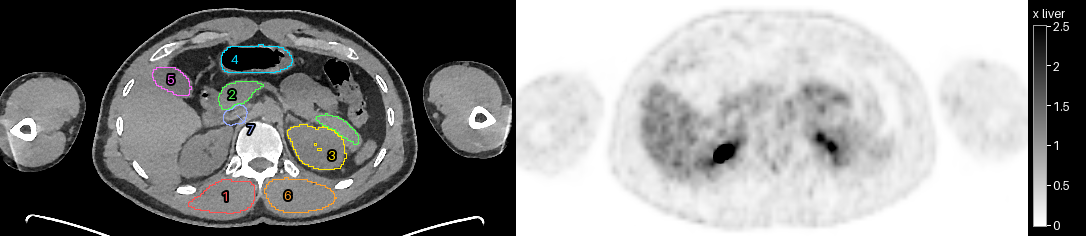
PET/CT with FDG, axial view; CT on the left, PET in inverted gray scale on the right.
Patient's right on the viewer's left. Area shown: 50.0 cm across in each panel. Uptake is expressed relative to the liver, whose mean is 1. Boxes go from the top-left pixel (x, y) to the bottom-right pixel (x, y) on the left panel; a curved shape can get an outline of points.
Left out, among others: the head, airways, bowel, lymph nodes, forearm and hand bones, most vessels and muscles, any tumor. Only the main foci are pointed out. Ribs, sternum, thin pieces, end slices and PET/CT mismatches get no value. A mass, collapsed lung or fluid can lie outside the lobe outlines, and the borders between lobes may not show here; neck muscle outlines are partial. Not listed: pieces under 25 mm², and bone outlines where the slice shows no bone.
Abdomen.
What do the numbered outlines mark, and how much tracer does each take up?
1: right deep back muscles, mean uptake 0.2 times the liver's
2: pancreas, mean uptake 0.7 times the liver's
3: left kidney, mean uptake 1.2 times the liver's
4: stomach, mean uptake 0.2 times the liver's
5: gallbladder, mean uptake 0.2 times the liver's
6: left deep back muscles, mean uptake 0.2 times the liver's
7: inferior vena cava, mean uptake 0.7 times the liver's
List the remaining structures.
Left adrenal gland: (287, 115) to (298, 121)
Right kidney: (178, 127) to (231, 177); above 2.5 times the liver's mean, the top of the scale
Liver: (124, 59) to (197, 183); here 1.0 times the whole liver's mean
Spleen: (365, 145) to (374, 155)
Aorta: (259, 102) to (280, 121); mean uptake 0.8 times the liver's
Left humerus: (470, 107) to (495, 129); mean uptake 0.1 times the liver's
Right humerus: (10, 118) to (36, 140); mean uptake 0.1 times the liver's
Vertebra: (235, 121) to (283, 163) and (244, 167) to (274, 192); mean uptake 0.6 times the liver's
Right ribs: (151, 44) to (174, 59) and (123, 79) to (133, 95) and (117, 117) to (122, 135) and (227, 157) to (239, 173) and (134, 162) to (146, 178) and (177, 187) to (195, 193)
Left ribs: (348, 48) to (357, 58) and (377, 76) to (387, 92) and (388, 108) to (393, 124) and (374, 148) to (385, 166) and (282, 159) to (298, 175) and (335, 179) to (351, 188)
On PET there is increased uptake at (300, 133) to (320, 152), in or next to the left kidney (peak above 2.5 times the liver's mean, the top of the scale). On PET there is increased uptake at (195, 143) to (221, 164), in or next to the right kidney (peak above 2.5 times the liver's mean, the top of the scale).